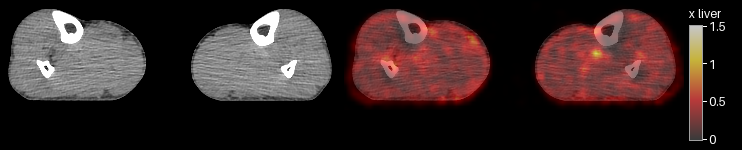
FDG PET/CT, axial view; CT on the left, PET fused with CT on the right.
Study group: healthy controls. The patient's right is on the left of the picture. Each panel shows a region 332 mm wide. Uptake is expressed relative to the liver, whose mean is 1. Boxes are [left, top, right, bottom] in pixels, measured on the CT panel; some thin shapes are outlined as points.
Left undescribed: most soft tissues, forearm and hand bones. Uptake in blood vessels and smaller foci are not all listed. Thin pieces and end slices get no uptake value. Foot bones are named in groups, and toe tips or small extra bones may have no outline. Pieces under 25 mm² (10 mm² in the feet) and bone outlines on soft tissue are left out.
Lower legs.
Left fibula at [281, 60, 296, 77]. Right fibula at [37, 60, 53, 77]. Left tibia [250, 11, 279, 46]: mean uptake 0.2 times the liver's. Right tibia, [52, 11, 83, 43], mean uptake 0.2 times the liver's.